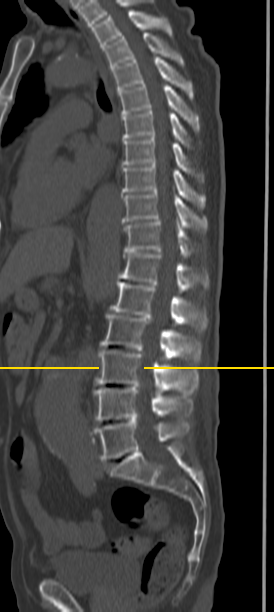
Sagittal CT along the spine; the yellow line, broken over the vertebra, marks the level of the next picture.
The line crosses the L3 vertebral body.
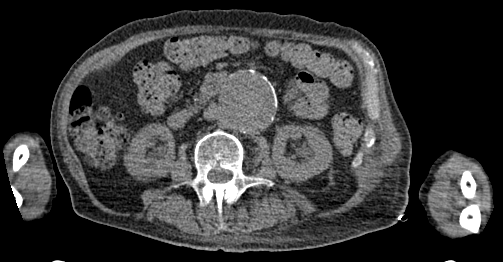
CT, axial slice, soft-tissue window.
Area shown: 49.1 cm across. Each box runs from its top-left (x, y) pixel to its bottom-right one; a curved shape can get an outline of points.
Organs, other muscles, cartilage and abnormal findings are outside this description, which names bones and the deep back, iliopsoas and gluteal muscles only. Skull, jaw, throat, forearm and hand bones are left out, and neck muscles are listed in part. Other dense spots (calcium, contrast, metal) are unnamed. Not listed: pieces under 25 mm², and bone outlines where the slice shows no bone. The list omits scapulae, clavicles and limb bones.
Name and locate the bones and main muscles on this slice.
On this slice:
Part of L2: (224, 189) to (233, 202) and (206, 189) to (211, 200)
L3 vertebra: outline (214, 132) (227, 133) (239, 141) (242, 147) (240, 171) (244, 176) (273, 182) (271, 185) (257, 183) (248, 186) (236, 200) (231, 187) (224, 188) (220, 212) (216, 189) (207, 190) (207, 202) (201, 205) (194, 187) (186, 183) (193, 181) (198, 174) (195, 165) (198, 141)
Left deep back muscles: (228, 190) to (291, 235)
Right deep back muscles: (151, 195) to (217, 235)
Left psoas: (255, 144) to (274, 177)
Right psoas: (171, 147) to (190, 181)